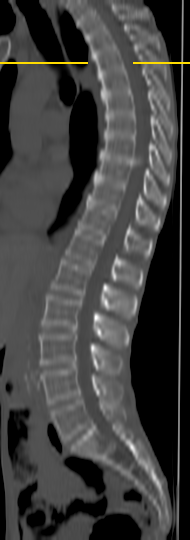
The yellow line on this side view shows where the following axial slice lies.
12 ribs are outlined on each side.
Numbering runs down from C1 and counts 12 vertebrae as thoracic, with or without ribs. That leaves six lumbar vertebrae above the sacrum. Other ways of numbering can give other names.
The line crosses the T5 vertebral body.
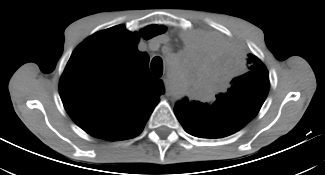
Transverse CT slice, soft-tissue window.
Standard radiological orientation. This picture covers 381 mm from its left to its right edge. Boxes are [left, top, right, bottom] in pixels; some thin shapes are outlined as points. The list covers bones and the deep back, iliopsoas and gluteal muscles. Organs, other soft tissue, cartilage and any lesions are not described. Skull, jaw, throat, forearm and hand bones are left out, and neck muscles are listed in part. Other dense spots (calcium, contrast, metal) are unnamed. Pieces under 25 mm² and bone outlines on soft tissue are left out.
T5 vertebra at [150, 101, 177, 128] and [149, 137, 175, 158]. Part of T6 at [168, 132, 176, 139] and [181, 142, 191, 148] and [149, 132, 158, 138]. Left 2nd rib: [211, 24, 230, 34]. Left 3rd rib at [249, 45, 263, 58]. Left 4th rib: [269, 72, 276, 87]. Left 5th rib: [259, 99, 270, 118]. Left 6th rib at outline 178,126 198,140 221,139 238,132 242,133 227,143 193,144 178,134. The right 2nd rib is at [92, 22, 112, 33]. Right 3rd rib at [59, 52, 69, 72]. The right 4th rib is at [55, 95, 63, 115]. Right 5th rib at [73, 126, 89, 139]. Right 6th rib: [132, 128, 149, 140]. Sternum: [133, 11, 186, 27]. Left scapula: outline 290,92 299,93 298,98 285,102 277,119 252,140 249,148 240,149 240,146 249,142 275,119 282,102. Right scapula at outline 32,100 41,103 49,124 59,134 81,150 92,150 94,155 76,154 72,145 50,128 42,111 27,105 27,102. Left deep back muscles at [167, 145, 189, 160]. Right deep back muscles: [134, 143, 158, 159].